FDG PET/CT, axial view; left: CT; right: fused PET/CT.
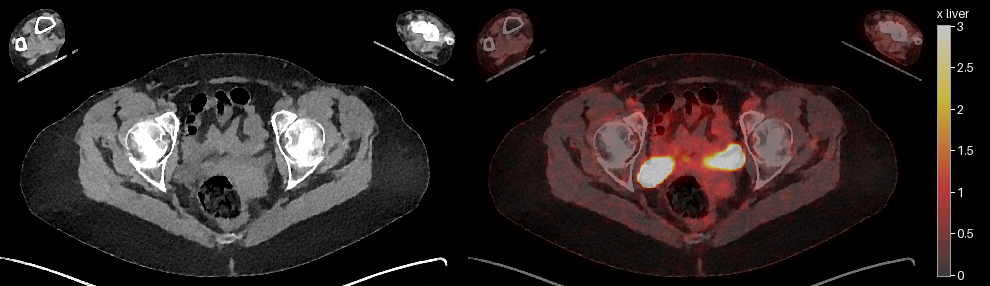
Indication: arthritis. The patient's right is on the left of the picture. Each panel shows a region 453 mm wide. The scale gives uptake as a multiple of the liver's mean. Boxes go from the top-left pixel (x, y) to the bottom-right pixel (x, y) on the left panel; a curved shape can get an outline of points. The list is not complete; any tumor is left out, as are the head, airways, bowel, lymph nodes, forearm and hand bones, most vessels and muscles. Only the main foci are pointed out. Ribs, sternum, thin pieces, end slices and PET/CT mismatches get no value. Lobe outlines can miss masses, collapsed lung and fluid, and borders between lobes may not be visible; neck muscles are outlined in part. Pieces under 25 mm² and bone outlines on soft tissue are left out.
The slice passes through the pelvis.
| Structure | Location | Uptake |
|---|---|---|
| left femoral artery | (286, 97) to (293, 104) | - |
| right femoral artery | (157, 99) to (165, 105) | - |
| left external iliac or femoral vein | (275, 100) to (286, 110) | - |
| right external iliac or femoral vein | (164, 102) to (174, 110) | - |
| left gluteus maximus | outline (360, 165) (367, 166) (370, 175) (367, 184) (356, 193) (292, 222) (262, 241) (247, 241) (251, 226) (261, 217) | about 0.2 x liver |
| right gluteus maximus | outline (86, 168) (110, 182) (159, 200) (172, 210) (185, 214) (202, 226) (210, 241) (200, 244) (151, 219) (90, 196) (83, 187) | about 0.2 x liver |
| left gluteus medius | (337, 149) to (360, 175) | - |
| right gluteus medius | (78, 122) to (113, 178) | about 0.2 x liver |
| left gluteus minimus | outline (343, 123) (347, 125) (347, 133) (343, 139) (342, 148) (336, 161) (331, 165) (326, 165) (326, 160) (334, 150) (335, 143) (340, 136) | - |
| right gluteus minimus | outline (107, 136) (114, 140) (123, 158) (133, 169) (133, 173) (123, 172) (115, 165) (109, 149) (104, 144) | about 0.3 x liver |
| left iliopsoas muscle | (297, 91) to (330, 115) | about 0.3 x liver |
| right iliopsoas muscle | (121, 93) to (156, 113) | about 0.3 x liver |
| left pelvic bone around the acetabulum | outline (278, 110) (295, 115) (286, 135) (289, 149) (299, 158) (321, 158) (317, 167) (289, 190) (287, 162) (270, 123) (271, 113) | about 0.3 x liver |
| right pelvic bone around the acetabulum | outline (167, 112) (177, 113) (180, 126) (171, 155) (164, 164) (162, 192) (139, 174) (133, 166) (133, 159) (151, 159) (158, 154) (162, 133) (156, 118) | about 0.4 x liver |
| coccyx or lowest sacrum | (224, 233) to (234, 241) | - |
| left femur | (285, 118) to (326, 161) | about 0.2 x liver |
| right femur | (126, 119) to (168, 163) | about 0.2 x liver |
There is increased uptake at (169, 157) to (205, 187) and (236, 144) to (276, 169) (brightest of these: peak above the display maximum of 3 x liver).